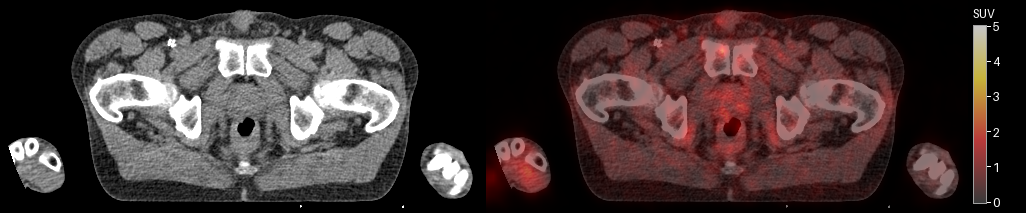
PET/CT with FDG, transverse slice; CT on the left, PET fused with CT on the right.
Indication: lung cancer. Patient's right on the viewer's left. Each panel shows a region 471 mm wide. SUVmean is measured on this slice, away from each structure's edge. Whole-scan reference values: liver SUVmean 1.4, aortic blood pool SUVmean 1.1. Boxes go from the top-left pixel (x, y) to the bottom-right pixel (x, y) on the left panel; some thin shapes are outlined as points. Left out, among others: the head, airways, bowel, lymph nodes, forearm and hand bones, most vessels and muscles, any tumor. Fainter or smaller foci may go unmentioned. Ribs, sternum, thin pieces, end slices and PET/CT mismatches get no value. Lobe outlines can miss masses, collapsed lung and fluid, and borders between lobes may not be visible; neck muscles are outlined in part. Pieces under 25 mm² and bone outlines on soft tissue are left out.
The slice passes through the pelvis.
| Structure | Location | Uptake |
|---|---|---|
| left gluteus maximus | (260, 134) to (391, 188) | SUVmean 0.5 |
| right gluteus maximus | (103, 126) to (228, 187) | SUVmean 0.6 |
| left iliopsoas | (326, 49) to (356, 73) | SUVmean 0.6 |
| right iliopsoas | (137, 48) to (163, 71) | SUVmean 0.7 |
| left ischium | (289, 95) to (322, 139) | SUVmean 0.7 |
| left pubic bone | (246, 43) to (271, 77) | SUVmean 1.1 |
| right ischium | (171, 97) to (200, 137) | SUVmean 0.8 |
| right pubic bone | (215, 40) to (242, 76) | SUVmean 1.0 |
| coccyx or lowest sacrum | (240, 162) to (248, 173) | - |
| left femur | (313, 78) to (398, 131) | SUVmean 0.5 |
| right femur | (90, 73) to (177, 121) | SUVmean 0.4 |